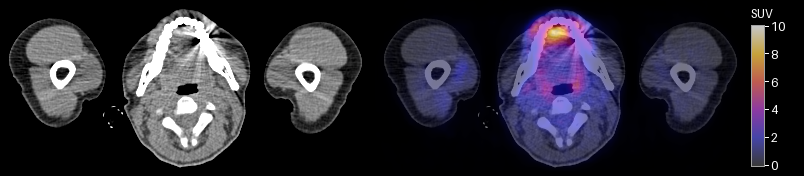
PET/CT with FDG, axial view; CT on the left, PET fused with CT on the right.
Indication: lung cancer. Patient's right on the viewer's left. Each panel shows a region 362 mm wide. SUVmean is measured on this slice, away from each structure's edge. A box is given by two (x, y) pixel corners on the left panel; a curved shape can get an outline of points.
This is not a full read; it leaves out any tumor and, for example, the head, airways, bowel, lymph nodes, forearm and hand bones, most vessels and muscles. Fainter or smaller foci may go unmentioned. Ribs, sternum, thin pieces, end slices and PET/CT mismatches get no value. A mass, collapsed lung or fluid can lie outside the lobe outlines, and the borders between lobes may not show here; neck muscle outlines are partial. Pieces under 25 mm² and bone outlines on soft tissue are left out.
Level of the upper cervical spine.
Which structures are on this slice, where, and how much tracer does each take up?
Left humerus, (296, 62)-(319, 91), SUVmean 0.5. The right humerus is at (50, 59)-(74, 88), SUVmean 0.6. Cervical vertebra: (178, 97)-(197, 113) and (207, 103)-(213, 108) and (193, 114)-(210, 136) and (165, 120)-(187, 145) and (191, 138)-(197, 145).
An area of increased uptake lies at the level of the upper neck, near the midline, in front of the spine, covering (147, 14)-(216, 103); peak SUV 9.0 in this picture.